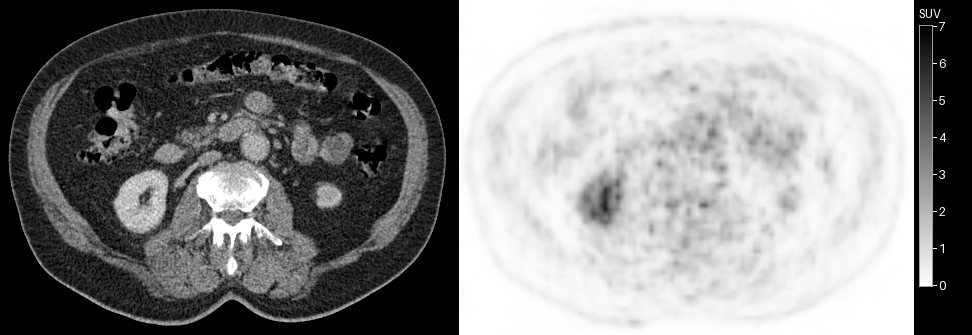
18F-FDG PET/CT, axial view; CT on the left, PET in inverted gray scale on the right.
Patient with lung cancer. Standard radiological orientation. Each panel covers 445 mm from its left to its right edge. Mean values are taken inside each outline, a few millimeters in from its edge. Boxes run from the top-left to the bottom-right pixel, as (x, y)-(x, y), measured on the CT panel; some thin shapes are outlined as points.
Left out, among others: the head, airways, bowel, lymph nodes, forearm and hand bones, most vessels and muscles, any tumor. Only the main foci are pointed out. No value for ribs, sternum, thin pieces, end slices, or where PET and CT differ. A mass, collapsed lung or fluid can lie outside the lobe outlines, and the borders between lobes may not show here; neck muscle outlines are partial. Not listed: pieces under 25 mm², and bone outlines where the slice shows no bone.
Abdominal level.
| Structure | Location | Uptake |
|---|---|---|
| left kidney | (316, 184)-(341, 207) | SUVmean 1.6 |
| right kidney | (114, 170)-(167, 232) | SUVmean 3.2 |
| pancreas | (179, 125)-(215, 147) | SUVmean 1.4 |
| aorta | (240, 131)-(269, 160) | SUVmean 2.1 |
| inferior vena cava | (197, 150)-(221, 164) | - |
| left deep back muscles | (239, 241)-(304, 293) | SUVmean 0.9 |
| right deep back muscles | (156, 241)-(224, 293) | SUVmean 0.8 |
| left psoas | (265, 181)-(290, 232) | SUVmean 1.1 |
| right psoas | (173, 185)-(199, 230) | SUVmean 1.2 |
| vertebrae (parts of two levels) | (197, 173)-(267, 210) and outline (213, 219) (230, 227) (252, 219) (281, 243) (274, 243) (264, 232) (259, 235) (253, 224) (249, 233) (239, 230) (235, 234) (231, 247) (229, 232) (220, 232) (214, 241) (213, 228) (205, 229) and (217, 233)-(222, 243) and (240, 233)-(245, 240) and (228, 259)-(236, 270) | SUVmean 2.1 |
Increased uptake in or close to the right kidney lies at (132, 186)-(151, 217); peak SUV 6.3 in this picture.